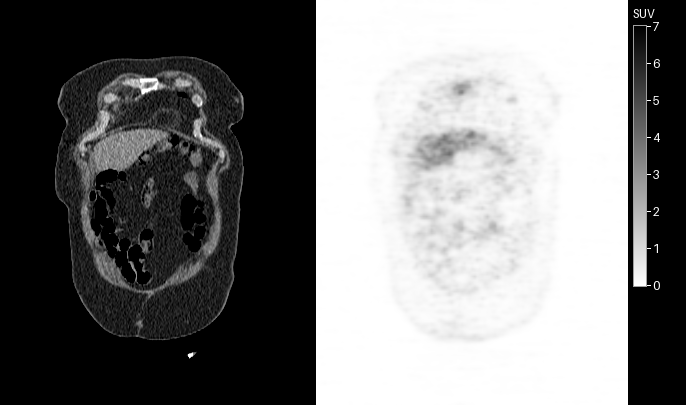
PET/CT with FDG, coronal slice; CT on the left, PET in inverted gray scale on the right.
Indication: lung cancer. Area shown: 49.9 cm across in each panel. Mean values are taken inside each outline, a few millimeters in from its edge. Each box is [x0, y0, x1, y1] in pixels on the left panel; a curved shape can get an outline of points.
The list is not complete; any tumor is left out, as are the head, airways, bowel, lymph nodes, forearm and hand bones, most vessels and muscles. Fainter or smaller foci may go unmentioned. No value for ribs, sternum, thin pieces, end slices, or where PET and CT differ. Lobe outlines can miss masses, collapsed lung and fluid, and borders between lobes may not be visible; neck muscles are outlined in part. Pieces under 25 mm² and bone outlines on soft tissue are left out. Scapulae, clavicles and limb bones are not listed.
The plane lies in the front part of the trunk.
| Structure | Location | Uptake |
|---|---|---|
| liver | [92, 129, 167, 173] | SUVmean about 2.5 |
| left upper lobe | [179, 94, 184, 95] | - |
| sternum | [139, 77, 157, 93] | - |
| left rib | [197, 97, 201, 106] | - |